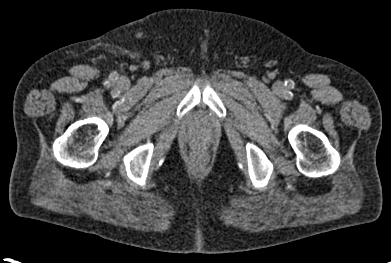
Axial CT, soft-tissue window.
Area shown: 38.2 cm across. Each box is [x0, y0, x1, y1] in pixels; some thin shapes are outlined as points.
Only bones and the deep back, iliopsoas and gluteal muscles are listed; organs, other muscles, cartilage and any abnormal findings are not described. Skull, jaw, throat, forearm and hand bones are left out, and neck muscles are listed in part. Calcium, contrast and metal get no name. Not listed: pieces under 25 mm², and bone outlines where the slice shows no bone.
The slice passes through the pelvis.
On this slice:
Left ischium: [246, 144, 272, 187]
Left body of the pubic bone: [203, 85, 225, 118]
Right ischium: [124, 142, 152, 186]
Right body of the pubic bone: [177, 85, 200, 118]
Left femur: [288, 124, 339, 176]
Right femur: [53, 117, 108, 167]
Left gluteus maximus: [223, 178, 359, 229]
Right gluteus maximus: [36, 168, 169, 229]
Left iliopsoas muscle: [298, 104, 314, 121]
Right iliopsoas muscle: [84, 95, 105, 114]